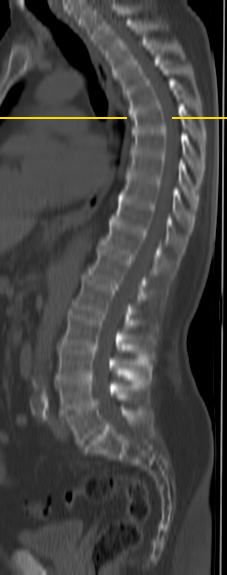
Sagittal CT along the spine; the yellow line, broken over the vertebra, marks the level of the next picture.
The line runs through the body of T6.
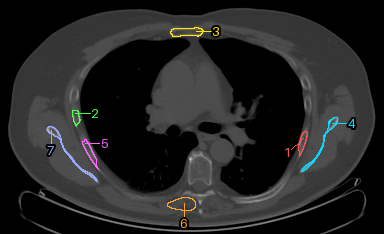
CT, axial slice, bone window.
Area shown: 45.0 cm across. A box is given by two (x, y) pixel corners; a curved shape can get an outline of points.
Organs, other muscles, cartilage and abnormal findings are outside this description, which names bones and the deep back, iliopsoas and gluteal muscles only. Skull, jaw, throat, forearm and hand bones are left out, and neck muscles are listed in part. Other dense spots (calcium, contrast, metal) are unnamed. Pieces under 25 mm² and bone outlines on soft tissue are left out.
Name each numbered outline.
1: left 6th rib
2: right 5th rib
3: sternum
4: left scapula
5: right 6th rib
6: right deep back muscles
7: right scapula
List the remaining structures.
T6 vertebra: (188, 152)-(211, 185) and (183, 190)-(214, 203)
Left 3rd rib: (280, 52)-(295, 66)
Left 4th rib: (301, 76)-(310, 90)
Left 5th rib: (305, 98)-(310, 113)
Left 7th rib: outline (283, 179) (285, 179) (284, 184) (271, 197) (252, 202) (239, 202) (235, 199) (253, 197) (268, 192)
Right 3rd rib: (80, 59)-(95, 78)
Right 4th rib: (70, 89)-(77, 102)
Left deep back muscles: (204, 197)-(229, 211)